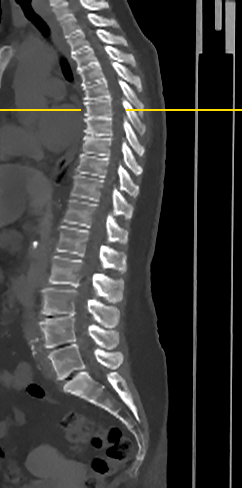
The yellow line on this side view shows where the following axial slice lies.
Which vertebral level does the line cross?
Level: T7.
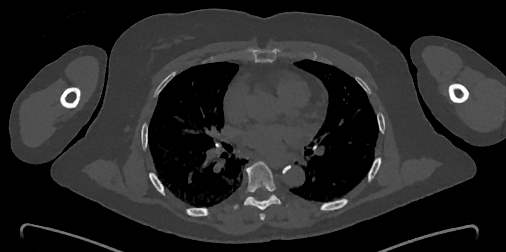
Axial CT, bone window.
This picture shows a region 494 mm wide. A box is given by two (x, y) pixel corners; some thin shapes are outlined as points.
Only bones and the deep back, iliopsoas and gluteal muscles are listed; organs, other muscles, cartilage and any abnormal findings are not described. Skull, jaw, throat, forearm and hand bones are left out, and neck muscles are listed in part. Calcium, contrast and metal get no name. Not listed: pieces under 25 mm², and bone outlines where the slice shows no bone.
Part of T6: (260, 213)-(264, 220). T7 vertebra at (246, 162)-(274, 191) and (245, 196)-(281, 209). Left 3rd rib at (312, 51)-(330, 63). The left 4th rib is at (355, 76)-(370, 94). The left 5th rib is at (377, 111)-(384, 132). The left 6th rib is at (368, 158)-(381, 181). Left 7th rib: (317, 199)-(347, 209). Right 4th rib at (154, 71)-(176, 95). Right 5th rib at (141, 122)-(147, 149). Right 6th rib: (149, 172)-(164, 195). The right 7th rib is at (184, 208)-(211, 216). The sternum is at (250, 48)-(276, 62). Left humerus at (448, 83)-(469, 103). The right humerus is at (58, 87)-(80, 108). The left deep back muscles are at (268, 205)-(307, 221). The right deep back muscles are at (220, 207)-(257, 224).